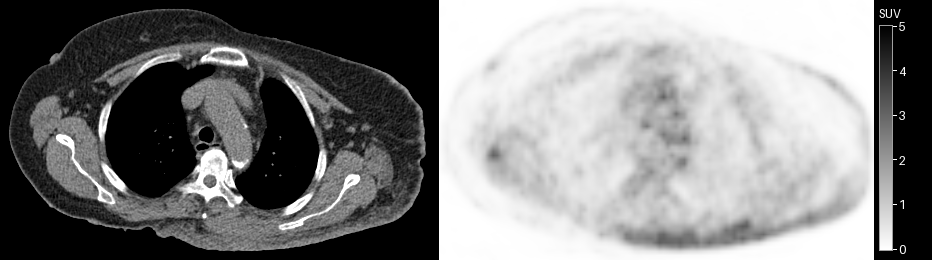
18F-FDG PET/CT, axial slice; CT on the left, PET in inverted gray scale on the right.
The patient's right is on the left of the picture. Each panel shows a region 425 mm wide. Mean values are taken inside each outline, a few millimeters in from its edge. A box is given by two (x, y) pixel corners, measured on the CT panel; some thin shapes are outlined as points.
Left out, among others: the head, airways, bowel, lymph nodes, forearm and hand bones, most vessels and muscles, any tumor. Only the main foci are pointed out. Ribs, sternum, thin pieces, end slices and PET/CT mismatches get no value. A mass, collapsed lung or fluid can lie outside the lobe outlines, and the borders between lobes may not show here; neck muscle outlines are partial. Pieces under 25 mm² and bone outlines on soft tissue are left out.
The slice passes through the chest.
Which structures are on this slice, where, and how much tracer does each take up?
Upper lobe of the left lung (236, 81)-(317, 208): mean SUV 0.7. The upper lobe of the right lung is at (107, 64)-(212, 195), mean SUV 0.6. Aorta, (207, 90)-(250, 163), mean SUV 1.8. Left paraspinal muscles, (210, 198)-(236, 220), mean SUV 1.1. Right paraspinal muscles (171, 195)-(201, 214): mean SUV 1.0. Left scapula: outline (350, 174) (357, 175) (359, 180) (348, 187) (329, 209) (307, 218) (298, 226) (280, 227) (281, 224) (321, 212) (330, 206) (338, 197) (346, 177). The right scapula is at outline (59, 134) (66, 135) (72, 140) (75, 160) (91, 178) (112, 195) (113, 202) (98, 198) (96, 185) (78, 169) (72, 159) (71, 149) (56, 138). The sternum is at (202, 46)-(246, 66). Vertebrae (parts of two levels), (208, 150)-(226, 160) and outline (208, 153) (215, 163) (223, 160) (226, 164) (223, 183) (235, 196) (236, 203) (232, 206) (218, 194) (208, 199) (195, 191) (182, 194) (181, 187) (194, 182) (200, 175) (201, 161), mean SUV 1.5. Right ribs at (136, 52)-(176, 75) and (99, 106)-(110, 140) and (102, 164)-(124, 191). The left ribs are at (285, 78)-(313, 126) and (316, 150)-(324, 180) and (225, 170)-(234, 187) and (284, 195)-(310, 214).